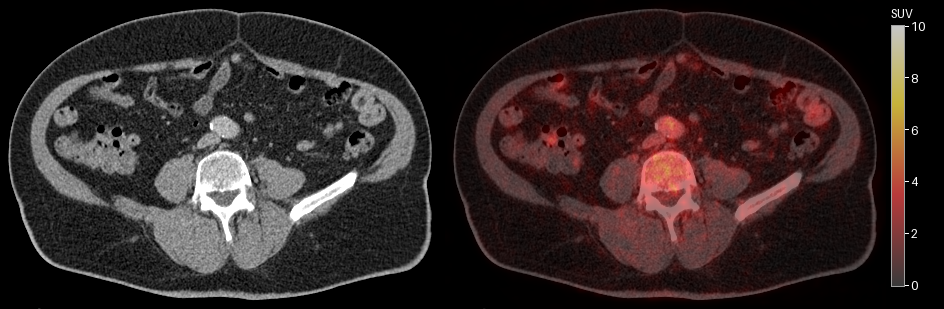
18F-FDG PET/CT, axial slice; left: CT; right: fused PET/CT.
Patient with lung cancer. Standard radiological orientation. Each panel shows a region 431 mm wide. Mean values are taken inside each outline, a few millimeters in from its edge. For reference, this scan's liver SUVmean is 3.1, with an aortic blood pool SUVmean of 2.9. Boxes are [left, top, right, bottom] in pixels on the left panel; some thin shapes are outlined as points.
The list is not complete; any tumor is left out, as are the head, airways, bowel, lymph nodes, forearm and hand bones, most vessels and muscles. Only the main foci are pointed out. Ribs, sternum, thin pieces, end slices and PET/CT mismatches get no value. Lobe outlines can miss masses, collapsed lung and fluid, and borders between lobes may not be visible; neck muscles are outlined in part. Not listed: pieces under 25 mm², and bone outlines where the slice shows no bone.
Lower abdomen, at the iliac crests.
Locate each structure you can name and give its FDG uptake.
The left common iliac artery is at [223, 120, 239, 137]. The right common iliac artery is at [209, 117, 225, 133]. The inferior vena cava is at [198, 134, 216, 146]. Left deep back muscles [235, 207, 288, 265]: SUVmean 1.1. Right deep back muscles [157, 212, 222, 268]: SUVmean 1.2. Left gluteus medius at [312, 207, 331, 219]. Left psoas, [255, 157, 300, 194], SUVmean 1.4. Right psoas, [158, 157, 193, 199], SUVmean 1.3. Left ilium outline 354,170 356,179 348,188 292,222 289,215 294,206: SUVmean 1.9. The vertebra is at [192, 152, 253, 240], SUVmean 3.8.